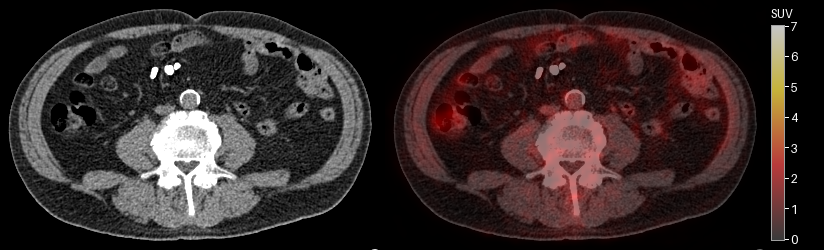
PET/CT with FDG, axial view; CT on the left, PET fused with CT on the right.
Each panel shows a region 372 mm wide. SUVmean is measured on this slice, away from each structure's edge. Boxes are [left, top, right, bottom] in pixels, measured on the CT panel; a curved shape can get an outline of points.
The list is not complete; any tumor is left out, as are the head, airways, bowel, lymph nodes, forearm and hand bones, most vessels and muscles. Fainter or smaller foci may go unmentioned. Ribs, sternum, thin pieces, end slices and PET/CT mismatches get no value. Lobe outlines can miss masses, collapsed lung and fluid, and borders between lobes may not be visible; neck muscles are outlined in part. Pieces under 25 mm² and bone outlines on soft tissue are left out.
Abdominal level.
[{"structure": "aorta", "location": "[180, 90, 199, 107]", "uptake": "SUVmean 1.4"}, {"structure": "inferior vena cava", "location": "[156, 103, 173, 113]"}, {"structure": "left deep back muscles", "location": "[197, 180, 255, 224]", "uptake": "SUVmean 0.7"}, {"structure": "right deep back muscles", "location": "[116, 182, 185, 226]", "uptake": "SUVmean 0.7"}, {"structure": "left psoas", "location": "[219, 116, 252, 167]", "uptake": "SUVmean 0.7"}, {"structure": "right psoas", "location": "[120, 122, 153, 169]", "uptake": "SUVmean 0.9"}, {"structure": "vertebrae (parts of two levels)", "location": "outline 182,111 188,116 193,111 201,111 207,121 215,125 219,144 213,153 213,161 222,170 233,174 233,178 219,176 209,186 205,176 194,173 190,177 192,215 189,215 184,175 176,173 162,186 156,173 142,178 142,174 155,170 162,162 151,144 154,134 160,133 171,114 and [166, 176, 179, 187] and [194, 176, 208, 187]", "uptake": "SUVmean 1.1"}]